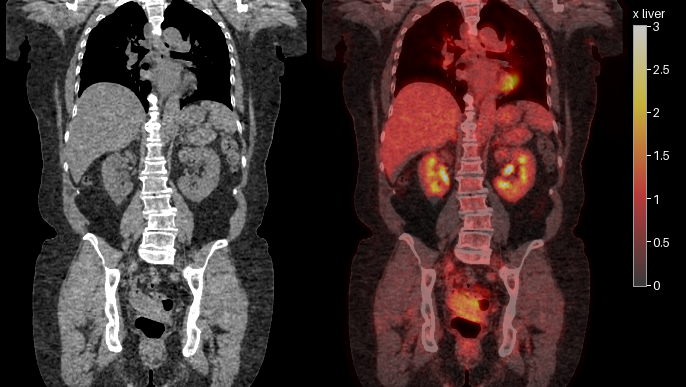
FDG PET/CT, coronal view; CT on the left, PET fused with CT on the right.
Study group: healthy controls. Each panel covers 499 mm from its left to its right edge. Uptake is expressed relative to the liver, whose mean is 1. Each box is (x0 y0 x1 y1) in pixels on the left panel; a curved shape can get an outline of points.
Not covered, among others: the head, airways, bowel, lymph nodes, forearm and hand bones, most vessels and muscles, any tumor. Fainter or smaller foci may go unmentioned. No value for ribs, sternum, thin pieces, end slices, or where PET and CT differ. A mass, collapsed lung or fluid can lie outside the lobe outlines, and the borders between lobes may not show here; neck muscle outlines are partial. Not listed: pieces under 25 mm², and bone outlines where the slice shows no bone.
The plane lies in the middle of the trunk.
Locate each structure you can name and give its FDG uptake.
[{"structure": "left adrenal gland", "location": "(179 136 183 144)"}, {"structure": "right adrenal gland", "location": "(131 133 139 141)"}, {"structure": "left kidney", "location": "(178 148 220 203)", "uptake": "mean uptake 1.3 times the liver's"}, {"structure": "right kidney", "location": "(101 154 132 204) and (124 151 134 165)", "uptake": "mean uptake 1.2 times the liver's"}, {"structure": "liver", "location": "(66 84 144 182)", "uptake": "mean uptake on this slice 1.0 times the whole liver's mean"}, {"structure": "left lower lobe", "location": "(180 67 231 109)", "uptake": "mean uptake 0.3 times the liver's"}, {"structure": "right lower lobe", "location": "outline 95,69 125,69 128,72 137,70 140,81 146,82 150,88 145,97 146,112 138,97 125,85 114,83 91,84 79,96 80,73 90,72 and (141 64 146 71)", "uptake": "mean uptake 0.3 times the liver's"}, {"structure": "right middle lobe", "location": "(80 59 125 72)", "uptake": "mean uptake 0.2 times the liver's"}, {"structure": "left upper lobe", "location": "(161 1 229 88)", "uptake": "mean uptake 0.3 times the liver's"}, {"structure": "right upper lobe", "location": "(83 3 146 61)", "uptake": "mean uptake 0.3 times the liver's"}, {"structure": "spleen", "location": "(201 103 235 132) and (186 129 216 146)", "uptake": "mean uptake 0.8 times the liver's"}, {"structure": "stomach", "location": "(180 107 204 127)", "uptake": "mean uptake 1.0 times the liver's"}, {"structure": "myocardium", "location": "(188 78 193 84)"}, {"structure": "left atrium", "location": "(157 64 175 84)"}, {"structure": "aorta", "location": "(161 97 179 143) and (164 29 181 47)", "uptake": "mean uptake 0.9 times the liver's"}, {"structure": "pulmonary artery", "location": "(176 43 189 52)", "uptake": "mean uptake 0.9 times the liver's"}, {"structure": "left gluteus maximus", "location": "(212 293 246 383)", "uptake": "mean uptake 0.3 times the liver's"}, {"structure": "right gluteus maximus", "location": "(60 290 90 386)", "uptake": "mean uptake 0.3 times the liver's"}, {"structure": "left gluteus medius", "location": "(206 248 238 321)", "uptake": "mean uptake 0.3 times the liver's"}, {"structure": "right gluteus medius", "location": "(63 242 98 317)", "uptake": "mean uptake 0.4 times the liver's"}, {"structure": "right gluteus minimus", "location": "(98 279 103 294)"}, {"structure": "left psoas", "location": "(169 182 191 241)", "uptake": "mean uptake 0.2 times the liver's"}, {"structure": "left iliacus", "location": "(192 248 206 264)"}, {"structure": "right psoas", "location": "(121 189 142 244)", "uptake": "mean uptake 0.2 times the liver's"}, {"structure": "right iliopsoas", "location": "(98 239 120 266)", "uptake": "mean uptake 0.3 times the liver's"}, {"structure": "left ilium and ischium", "location": "outline 219,239 225,239 227,244 218,248 207,259 201,274 199,311 195,320 195,326 199,330 198,343 191,355 183,355 183,346 188,339 186,320 194,300 188,280 185,278 185,273 188,268 201,267 211,246", "uptake": "mean uptake 0.5 times the liver's"}, {"structure": "right ilium and ischium", "location": "outline 86,233 92,233 95,236 98,247 109,267 118,270 118,280 114,289 118,320 116,336 121,347 118,352 108,349 105,336 108,321 105,311 107,300 105,288 106,271 102,264 102,259 98,256 94,246 88,239 83,238", "uptake": "mean uptake 0.4 times the liver's"}, {"structure": "sacrum", "location": "(139 249 173 264)", "uptake": "mean uptake 0.6 times the liver's"}, {"structure": "left scapula", "location": "(235 0 246 12)"}, {"structure": "right scapula", "location": "(66 0 76 11)"}, {"structure": "vertebrae (parts of 13 levels)", "location": "(145 0 163 5) and (146 6 162 18) and (149 19 161 31) and (154 32 159 36) and (147 97 156 109) and (146 111 158 127) and (145 126 159 141) and (145 144 163 159) and (143 161 165 173) and (140 176 170 192) and (141 195 175 213) and (145 213 176 231) and (141 232 173 251)", "uptake": "mean uptake 0.7 times the liver's"}, {"structure": "right ribs", "location": "(115 0 129 5) and (96 15 104 20) and (85 28 90 34) and (80 40 85 46) and (77 51 82 59) and (76 66 79 74) and (75 84 78 93) and (72 106 76 116) and (65 132 67 141) and (63 163 67 171)"}, {"structure": "left ribs", "location": "(202 9 211 14) and (218 22 223 27) and (225 32 229 37) and (228 44 231 50) and (230 59 234 65) and (230 75 234 84) and (230 95 234 106) and (236 120 240 132) and (242 155 245 165) and (233 189 235 192)"}]
On PET there is increased uptake at (183 182 193 187), (188 166 196 173) and (203 157 207 162), in or next to the left kidney (brightest of these: peak over 3 x liver, where the scale ends). On PET there is increased uptake at (113 158 117 165), (116 185 121 190) and (123 167 132 182), in or next to the right kidney (brightest of these: peak over 3 x liver, where the scale ends).